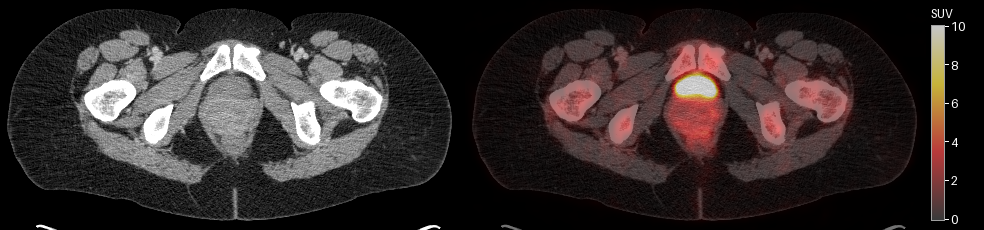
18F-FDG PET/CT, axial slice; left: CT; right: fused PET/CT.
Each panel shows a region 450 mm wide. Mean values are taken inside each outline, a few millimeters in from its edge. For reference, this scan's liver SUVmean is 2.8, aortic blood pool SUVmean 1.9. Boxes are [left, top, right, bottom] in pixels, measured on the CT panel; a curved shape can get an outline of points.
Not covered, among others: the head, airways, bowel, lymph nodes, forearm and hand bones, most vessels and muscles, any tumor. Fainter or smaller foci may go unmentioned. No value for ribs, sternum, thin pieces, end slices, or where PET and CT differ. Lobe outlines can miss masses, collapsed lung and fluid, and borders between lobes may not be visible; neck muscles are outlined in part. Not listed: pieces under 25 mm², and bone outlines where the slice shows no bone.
The slice passes through the pelvis.
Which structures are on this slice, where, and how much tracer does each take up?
Urinary bladder [210, 76, 250, 91]: peak over SUV 10, where the scale ends. Left gluteus maximus, [267, 127, 374, 180], SUVmean about 0.5. Right gluteus maximus, outline 87,124 96,124 130,141 160,150 197,167 202,174 193,182 184,182 112,157 95,145 87,134, SUVmean about 0.5. Left iliopsoas, [311, 55, 342, 75], SUVmean about 0.7. Right iliopsoas [123, 59, 145, 80]: SUVmean about 0.9. Left ischium [291, 101, 319, 143]: SUVmean about 2.4. Left pubic bone [234, 44, 265, 80]: SUVmean about 3.0. Right ischium, [144, 104, 173, 142], SUVmean about 2.2. Right pubic bone [200, 44, 230, 80]: SUVmean about 2.6. Left femur, [319, 80, 381, 121], SUVmean about 1.8. The right femur is at [84, 80, 135, 121], SUVmean about 1.9.